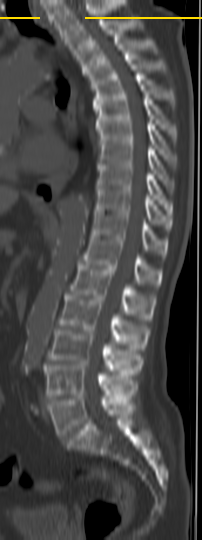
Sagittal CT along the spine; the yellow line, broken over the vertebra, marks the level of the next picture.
Level: T1.
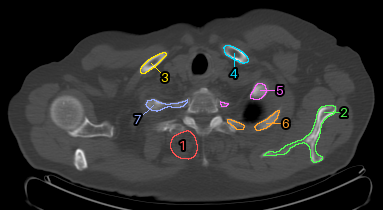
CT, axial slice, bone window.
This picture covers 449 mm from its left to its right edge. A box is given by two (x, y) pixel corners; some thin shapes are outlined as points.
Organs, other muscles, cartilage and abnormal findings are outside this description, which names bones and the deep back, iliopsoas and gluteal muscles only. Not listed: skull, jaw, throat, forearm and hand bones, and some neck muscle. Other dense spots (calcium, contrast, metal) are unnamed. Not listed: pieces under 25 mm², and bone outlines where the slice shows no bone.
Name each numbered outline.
1: right deep back muscles
2: left scapula
3: right clavicle
4: left clavicle
5: left 1st rib
6: left 2nd rib
7: right 1st rib
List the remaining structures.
Part of C7: (194, 88)-(211, 95)
T1 vertebra: (187, 97)-(217, 113) and (183, 117)-(214, 134)
Part of T2: (211, 116)-(232, 134) and (170, 124)-(184, 133) and (203, 158)-(207, 165) and (186, 117)-(193, 120)
Right 2nd rib: (157, 121)-(172, 130)
Right humerus: (50, 95)-(86, 132)
Right scapula: (68, 118)-(113, 137) and (73, 148)-(87, 169)
Left deep back muscles: (208, 133)-(235, 160)